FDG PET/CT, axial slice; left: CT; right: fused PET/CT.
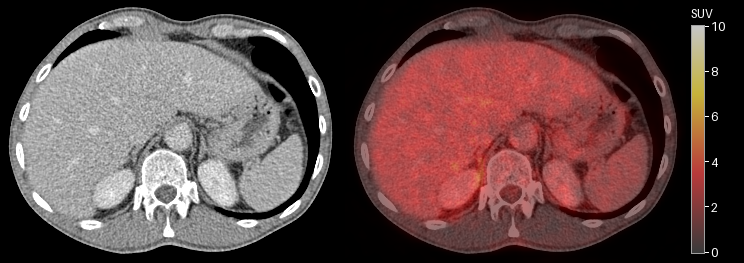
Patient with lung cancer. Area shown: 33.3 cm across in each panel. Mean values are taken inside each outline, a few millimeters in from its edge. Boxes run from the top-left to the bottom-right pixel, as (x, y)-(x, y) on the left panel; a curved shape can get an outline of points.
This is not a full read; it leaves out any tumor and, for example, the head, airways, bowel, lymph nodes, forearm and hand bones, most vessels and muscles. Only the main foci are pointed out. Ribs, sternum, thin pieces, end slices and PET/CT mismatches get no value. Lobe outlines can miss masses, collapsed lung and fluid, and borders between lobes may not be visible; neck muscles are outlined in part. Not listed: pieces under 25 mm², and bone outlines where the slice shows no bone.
Lower chest and upper abdomen.
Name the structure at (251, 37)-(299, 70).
Left upper lobe, SUVmean about 0.4, well below the liver.
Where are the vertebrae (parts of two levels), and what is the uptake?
At (142, 149)-(189, 219) and (163, 225)-(173, 236); SUVmean about 2.3.
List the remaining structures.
Right middle lobe: (80, 31)-(112, 40)
Aorta: (165, 125)-(192, 150); SUVmean about 2.3, below the liver
Stomach: (208, 85)-(279, 160); SUVmean about 2.2, below the liver
Left deep back muscles: (176, 211)-(241, 241); SUVmean about 0.9
Right lower lobe: (59, 38)-(87, 59)
Liver: (23, 40)-(255, 217); SUVmean about 3.0
Right kidney: (93, 169)-(133, 208); SUVmean about 3.1, similar to the liver
Spleen: (240, 134)-(303, 210); SUVmean about 2.1, below the liver
Left adrenal gland: (199, 137)-(207, 157)
Left kidney: (197, 160)-(238, 205); SUVmean about 2.7, similar to the liver
Right adrenal gland: (127, 145)-(142, 162)
Left ribs: (308, 77)-(319, 94) and (319, 115)-(324, 131) and (313, 154)-(321, 177) and (189, 184)-(197, 200) and (280, 200)-(299, 216) and (239, 220)-(256, 227)
Right deep back muscles: (102, 214)-(162, 241); SUVmean about 1.0
Inferior vena cava: (128, 121)-(155, 145); SUVmean about 2.7, similar to the liver
Left lower lobe: outline (276, 68) (299, 69) (312, 92) (318, 120) (318, 150) (312, 173) (303, 193) (286, 208) (270, 216) (239, 217) (223, 213) (219, 209) (234, 214) (267, 214) (284, 205) (299, 190) (307, 174) (310, 138) (304, 117) (294, 95) (271, 71); SUVmean about 0.4, well below the liver
Right ribs: (37, 65)-(50, 80) and (20, 103)-(29, 119) and (17, 143)-(22, 167) and (134, 188)-(142, 208) and (33, 192)-(50, 210) and (80, 222)-(99, 228)
Increased uptake in or close to the right kidney lies at (131, 170)-(137, 181); peak SUV 4.8 in this picture.